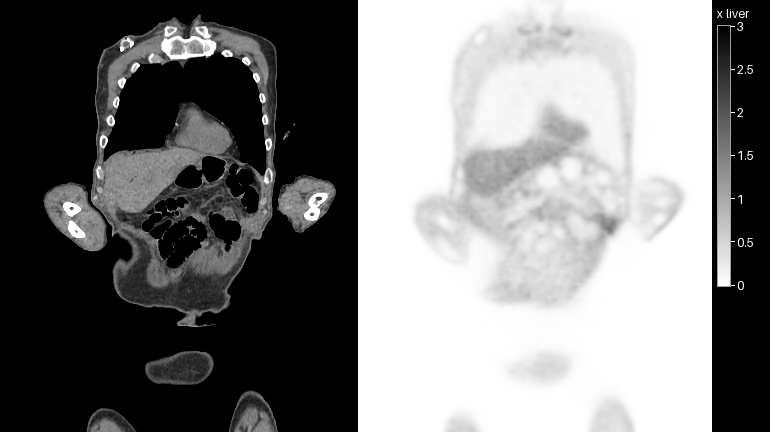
PET/CT with FDG, coronal reformat; left: CT; right: PET, darker meaning more uptake.
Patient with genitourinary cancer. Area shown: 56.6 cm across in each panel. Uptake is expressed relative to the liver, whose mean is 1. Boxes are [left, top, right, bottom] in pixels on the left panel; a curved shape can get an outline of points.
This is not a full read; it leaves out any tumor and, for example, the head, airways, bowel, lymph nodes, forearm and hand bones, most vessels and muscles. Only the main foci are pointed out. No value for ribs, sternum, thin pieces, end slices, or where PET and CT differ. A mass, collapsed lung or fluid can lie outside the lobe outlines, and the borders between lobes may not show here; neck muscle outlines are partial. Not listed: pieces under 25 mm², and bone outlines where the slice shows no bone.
The plane lies in the front part of the trunk.
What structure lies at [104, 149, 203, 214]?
Liver, mean uptake on this slice 0.9 times the whole liver's mean.
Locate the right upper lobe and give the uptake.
At [121, 63, 182, 112]; mean uptake 0.1 times the liver's.
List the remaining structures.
Left ribs: [221, 51, 232, 56] and [242, 59, 250, 65] and [253, 73, 258, 82] and [259, 94, 264, 103] and [263, 114, 267, 123] and [265, 139, 271, 150] and [264, 168, 271, 184]
Left upper lobe: [182, 59, 263, 173]; mean uptake 0.1 times the liver's
Right middle lobe: [105, 108, 177, 156]; mean uptake 0.2 times the liver's
Stomach: [174, 157, 226, 189]; mean uptake 0.2 times the liver's
Right clavicle: [165, 26, 175, 37]
Right lower lobe: [105, 155, 108, 159]
Left clavicle: [197, 26, 208, 37]
Sternum: [167, 35, 203, 59]
Right ventricle: [176, 107, 225, 153]; mean uptake 0.9 times the liver's
Right ribs: [149, 54, 151, 59] and [132, 63, 139, 72] and [119, 78, 126, 87] and [113, 97, 119, 107] and [107, 116, 114, 126] and [100, 136, 107, 147]
Myocardium: [214, 124, 232, 147]